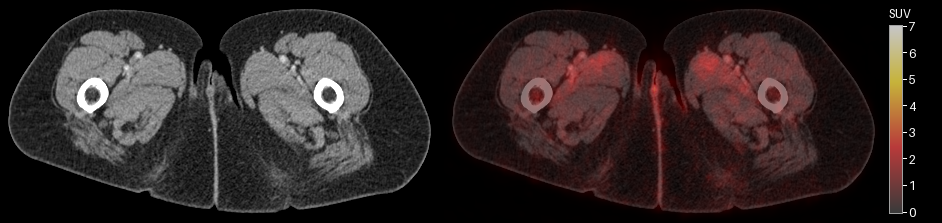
[18F]FDG PET/CT, axial view; left: CT; right: fused PET/CT.
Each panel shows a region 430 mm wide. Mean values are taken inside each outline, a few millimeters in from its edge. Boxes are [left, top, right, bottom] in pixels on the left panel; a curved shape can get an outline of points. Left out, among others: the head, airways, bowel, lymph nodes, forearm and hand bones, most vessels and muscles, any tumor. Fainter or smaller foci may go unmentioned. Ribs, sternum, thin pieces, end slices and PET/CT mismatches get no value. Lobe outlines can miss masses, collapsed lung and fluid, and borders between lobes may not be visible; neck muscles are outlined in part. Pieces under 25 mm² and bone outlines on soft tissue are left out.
Level of the upper thighs, below the pelvic bones.
| Structure | Location | Uptake |
|---|---|---|
| left gluteus maximus | [317, 130, 365, 172] | mean SUV 0.5 |
| right gluteus maximus | [75, 127, 116, 157] | mean SUV 0.4 |
| left femur | [314, 78, 343, 112] | mean SUV 0.9 |
| right femur | [77, 77, 107, 112] | mean SUV 1.0 |